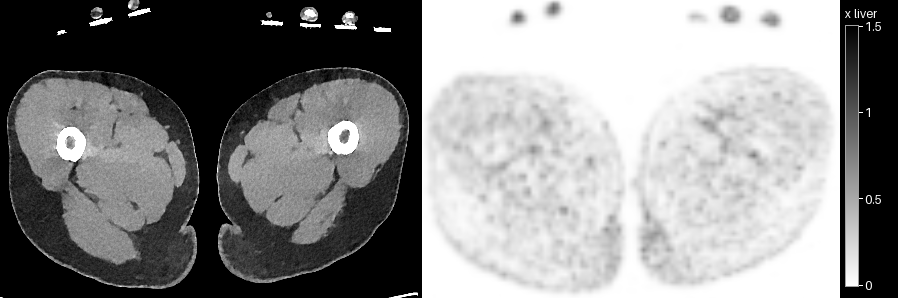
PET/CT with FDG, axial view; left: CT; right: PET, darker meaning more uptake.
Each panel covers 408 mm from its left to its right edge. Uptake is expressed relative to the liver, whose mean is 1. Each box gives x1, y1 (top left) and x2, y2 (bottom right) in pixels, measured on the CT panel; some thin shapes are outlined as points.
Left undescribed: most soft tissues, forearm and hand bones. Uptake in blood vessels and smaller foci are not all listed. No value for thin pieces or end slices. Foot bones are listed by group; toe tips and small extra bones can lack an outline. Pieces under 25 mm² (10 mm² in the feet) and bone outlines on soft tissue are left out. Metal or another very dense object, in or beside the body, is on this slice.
Thigh level.
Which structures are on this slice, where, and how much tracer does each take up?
On this slice:
Left gluteus maximus: x1=317 y1=220 x2=323 y2=228
Right gluteus maximus: x1=70 y1=200 x2=130 y2=254; about 0.2 x liver
Left femur: x1=327 y1=119 x2=359 y2=153; about 0.1 x liver
Right femur: x1=55 y1=125 x2=85 y2=160; about 0.2 x liver